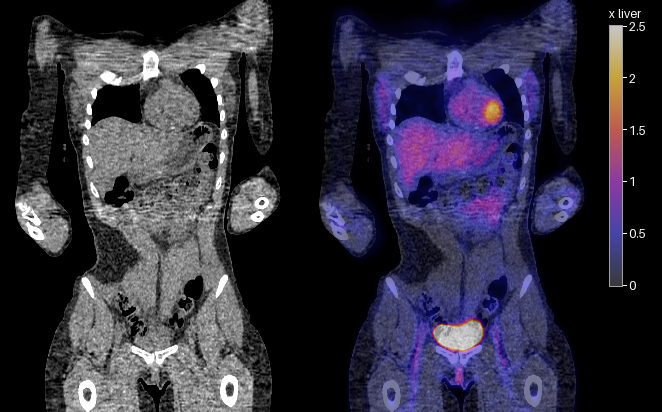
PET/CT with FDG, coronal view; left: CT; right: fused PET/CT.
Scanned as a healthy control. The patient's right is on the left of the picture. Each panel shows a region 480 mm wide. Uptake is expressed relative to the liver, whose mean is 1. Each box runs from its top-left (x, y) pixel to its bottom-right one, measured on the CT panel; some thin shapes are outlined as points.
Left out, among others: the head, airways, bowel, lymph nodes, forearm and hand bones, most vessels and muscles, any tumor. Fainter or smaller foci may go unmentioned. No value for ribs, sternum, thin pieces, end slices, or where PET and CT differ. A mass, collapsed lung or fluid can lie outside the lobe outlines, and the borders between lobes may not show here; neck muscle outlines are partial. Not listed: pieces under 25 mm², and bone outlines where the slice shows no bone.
The plane lies in the front part of the trunk.
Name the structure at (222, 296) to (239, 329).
Left gluteus medius, mean uptake 0.2 times the liver's.
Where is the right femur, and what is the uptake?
At (78, 380) to (95, 411); mean uptake 0.3 times the liver's.
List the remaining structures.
Liver: (89, 117) to (183, 197); here 0.9 times the whole liver's mean
Left ribs: (196, 65) to (204, 72) and (211, 78) to (216, 87) and (217, 95) to (220, 103) and (220, 111) to (224, 119) and (222, 129) to (226, 138) and (220, 152) to (223, 162) and (216, 177) to (220, 188)
Sternum: (143, 51) to (157, 80)
Left pubic bone: (155, 345) to (177, 366); mean uptake 0.6 times the liver's
Left ilium: (215, 274) to (226, 297)
Right iliopsoas: (95, 298) to (114, 363); mean uptake 0.3 times the liver's
Right pubic bone: (131, 346) to (153, 363); mean uptake 0.6 times the liver's
Left external iliac or femoral vein: (186, 330) to (193, 346)
Left upper lobe: (181, 69) to (217, 113); mean uptake 0.2 times the liver's
Left gluteus minimus: (221, 287) to (228, 300) and (218, 311) to (221, 320)
Right external iliac or femoral vein: (115, 330) to (121, 345)
Urinary bladder: (141, 327) to (173, 351); peak above 2.5 times the liver's mean, the top of the scale
Stomach: outline (197, 125) (208, 126) (212, 132) (212, 138) (202, 148) (190, 169) (174, 175) (166, 173) (162, 176) (156, 176) (141, 184) (131, 181) (130, 174) (146, 172) (153, 167) (162, 167) (167, 162) (172, 150) (177, 146) (180, 138); mean uptake 0.5 times the liver's
Left external iliac or femoral artery: (189, 323) to (195, 333)
Left ventricle: (178, 98) to (196, 122); mean uptake 1.9 times the liver's
Left lower lobe: (203, 104) to (220, 125)
Right humerus: (19, 202) to (26, 212)
Right ribs: (101, 72) to (120, 84) and (91, 89) to (96, 97) and (86, 104) to (90, 113) and (86, 120) to (89, 128) and (82, 135) to (88, 144) and (86, 157) to (91, 166) and (90, 183) to (97, 195)
Right external iliac or femoral artery: (115, 321) to (119, 333)
Right middle lobe: (91, 76) to (140, 124); mean uptake 0.2 times the liver's
Left iliopsoas: (194, 286) to (218, 367); mean uptake 0.2 times the liver's
Right ventricle: (144, 81) to (184, 128); mean uptake 0.8 times the liver's
Right gluteus medius: (70, 304) to (81, 333)
Gallbladder: (103, 177) to (113, 193); mean uptake 0.6 times the liver's
Myocardium: (174, 92) to (199, 125)
Left femur: (220, 374) to (237, 407); mean uptake 0.2 times the liver's
Right ilium: (82, 277) to (93, 297)
Right gluteus minimus: (84, 290) to (88, 300) and (87, 309) to (90, 316)
Increased uptake in or close to the urinary bladder lies at (130, 321) to (177, 349); peak above 2.5 times the liver's mean, the top of the scale. The bladder's area of uptake on PET is larger than its outline on the CT.